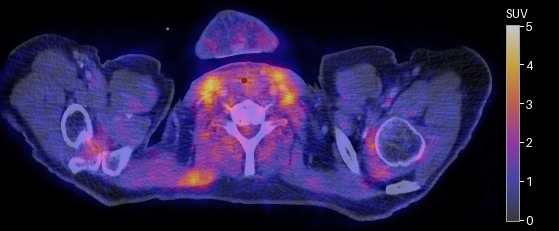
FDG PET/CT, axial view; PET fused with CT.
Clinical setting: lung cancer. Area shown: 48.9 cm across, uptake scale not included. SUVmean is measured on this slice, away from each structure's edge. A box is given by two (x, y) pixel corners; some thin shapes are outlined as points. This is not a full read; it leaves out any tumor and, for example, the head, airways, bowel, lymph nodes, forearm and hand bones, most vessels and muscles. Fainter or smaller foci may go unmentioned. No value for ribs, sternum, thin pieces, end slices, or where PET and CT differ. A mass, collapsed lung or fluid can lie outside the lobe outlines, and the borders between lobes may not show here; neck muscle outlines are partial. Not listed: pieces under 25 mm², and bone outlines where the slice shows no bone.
The slice passes through the lower neck.
[{"structure": "left deep back muscles (part)", "location": "(257, 140)-(283, 171)", "uptake": "SUVmean 1.7"}, {"structure": "right deep back muscles (part)", "location": "(211, 138)-(240, 170)", "uptake": "SUVmean 2.1"}, {"structure": "left clavicle", "location": "(335, 128)-(359, 173)", "uptake": "SUVmean 0.8"}, {"structure": "right clavicle", "location": "(102, 146)-(133, 175)", "uptake": "SUVmean 1.1"}, {"structure": "left humerus", "location": "(375, 117)-(424, 166)", "uptake": "SUVmean 0.8"}, {"structure": "right humerus", "location": "(61, 104)-(95, 153)", "uptake": "SUVmean 0.8"}, {"structure": "left scapula", "location": "(386, 181)-(417, 194)"}, {"structure": "right scapula", "location": "(69, 152)-(101, 173)", "uptake": "SUVmean 1.6"}, {"structure": "cervical vertebrae (parts of two levels)", "location": "(223, 100)-(271, 117) and outline (263, 111) (260, 122) (233, 123) (244, 138) (253, 138) (266, 121) (283, 118) (287, 122) (274, 126) (260, 137) (253, 147) (253, 173) (246, 174) (243, 144) (227, 128) (214, 125) (212, 121) (233, 123) (231, 114) (248, 121)", "uptake": "SUVmean 1.7"}]
There is a focus of increased uptake in the lower neck, right of the midline, in front of the spine (peak SUV 4.4 in this picture), at (204, 79)-(214, 98). A focus of increased uptake lies in the lower neck, left of the midline, in front of the spine, at (285, 94)-(291, 100); peak SUV 4.4 in this picture.